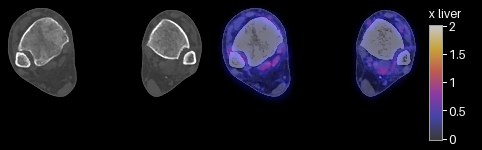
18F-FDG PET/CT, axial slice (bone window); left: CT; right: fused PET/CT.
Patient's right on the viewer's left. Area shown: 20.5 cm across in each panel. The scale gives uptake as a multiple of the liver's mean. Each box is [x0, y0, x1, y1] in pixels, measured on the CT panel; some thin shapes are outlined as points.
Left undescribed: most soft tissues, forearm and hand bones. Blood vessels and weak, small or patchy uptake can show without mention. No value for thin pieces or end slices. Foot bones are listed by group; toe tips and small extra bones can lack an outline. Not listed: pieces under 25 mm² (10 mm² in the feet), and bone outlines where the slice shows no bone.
The slice passes through the lower legs.
Left fibula at [182, 48, 197, 64]. Right fibula: [15, 50, 31, 67]. Left tibia, [146, 18, 191, 60], mean uptake 0.1 times the liver's. Right tibia [18, 16, 68, 66]: mean uptake 0.1 times the liver's.